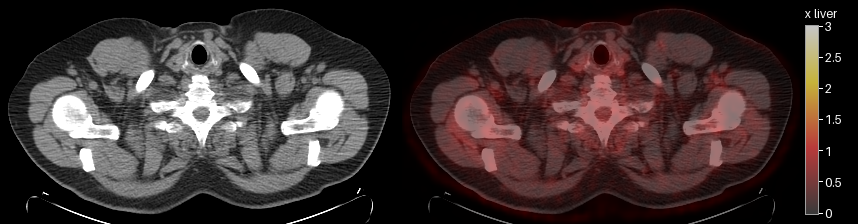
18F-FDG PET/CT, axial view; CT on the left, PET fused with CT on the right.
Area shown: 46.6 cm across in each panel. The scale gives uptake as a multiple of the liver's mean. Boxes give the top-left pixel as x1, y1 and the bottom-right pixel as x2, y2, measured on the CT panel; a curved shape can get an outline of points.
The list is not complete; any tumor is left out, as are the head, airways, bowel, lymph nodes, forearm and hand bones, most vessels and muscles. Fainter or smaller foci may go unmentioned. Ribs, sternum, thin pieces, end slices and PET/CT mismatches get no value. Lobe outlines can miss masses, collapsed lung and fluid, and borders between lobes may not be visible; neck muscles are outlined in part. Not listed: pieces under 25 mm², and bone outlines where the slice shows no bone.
The slice passes through the thoracic inlet.
The left thyroid lobe is at x1=216 y1=50 x2=221 y2=66. Right thyroid lobe at x1=176 y1=56 x2=185 y2=70. Left deep back muscles, x1=208 y1=125 x2=233 y2=158, mean uptake 0.5 times the liver's. Right deep back muscles x1=170 y1=126 x2=195 y2=158: mean uptake 0.4 times the liver's. Left clavicle: x1=241 y1=64 x2=259 y2=83. Right clavicle: x1=136 y1=71 x2=152 y2=92. Left humerus at x1=313 y1=90 x2=344 y2=126. The right humerus is at x1=52 y1=95 x2=89 y2=133, mean uptake 0.3 times the liver's. Left scapula x1=283 y1=109 x2=332 y2=134 and x1=308 y1=138 x2=320 y2=165: mean uptake 0.5 times the liver's. Right scapula x1=70 y1=116 x2=118 y2=139 and x1=79 y1=147 x2=93 y2=170: mean uptake 0.5 times the liver's. Vertebrae (parts of three levels), x1=185 y1=85 x2=213 y2=103 and outline 209,101 217,106 230,106 232,111 212,124 201,145 192,127 171,113 174,108 181,108 187,102 202,104 and x1=167 y1=122 x2=180 y2=132 and x1=224 y1=122 x2=235 y2=131, mean uptake 0.5 times the liver's. Right ribs: x1=151 y1=96 x2=184 y2=112 and x1=155 y1=121 x2=167 y2=128. The left ribs are at x1=220 y1=100 x2=250 y2=111 and x1=235 y1=121 x2=242 y2=125.